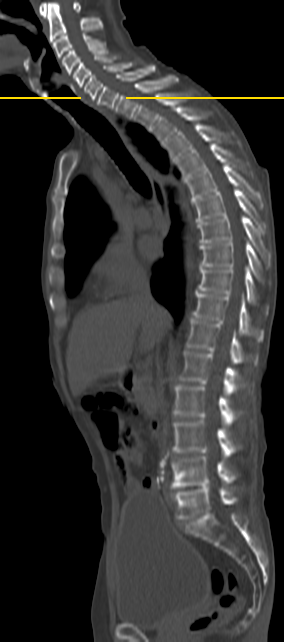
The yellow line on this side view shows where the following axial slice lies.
The line crosses the T1 vertebral body.
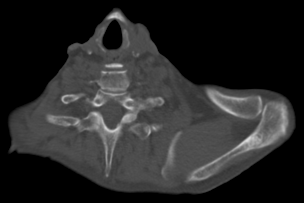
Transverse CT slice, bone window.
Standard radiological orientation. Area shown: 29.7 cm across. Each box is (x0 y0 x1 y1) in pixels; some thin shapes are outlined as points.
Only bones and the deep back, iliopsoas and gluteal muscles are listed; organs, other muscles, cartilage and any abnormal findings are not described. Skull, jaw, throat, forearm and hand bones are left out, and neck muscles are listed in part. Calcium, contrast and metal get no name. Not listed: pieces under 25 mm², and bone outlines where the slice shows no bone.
[{"structure": "part of C6", "location": "(105 64 121 67)"}, {"structure": "part of C7", "location": "(96 71 129 90)"}, {"structure": "T1 vertebra", "location": "outline 99,90 113,94 129,93 131,99 149,99 153,107 139,110 135,118 122,123 122,117 130,110 117,99 107,99 101,106 85,103 87,97 92,99"}, {"structure": "part of T2", "location": "outline 91,111 100,113 110,130 121,122 123,124 113,145 107,175 102,137 95,130 78,130 76,127 and (128 124 149 138)"}, {"structure": "left 1st rib", "location": "(149 97 163 105)"}, {"structure": "left 2nd rib", "location": "(144 124 161 133)"}, {"structure": "right 1st rib", "location": "(61 92 92 103)"}, {"structure": "right 2nd rib", "location": "(45 114 82 126)"}, {"structure": "left clavicle", "location": "(205 88 262 117)"}, {"structure": "left scapula", "location": "outline 275,101 282,101 286,107 287,124 282,135 231,159 206,177 187,178 189,171 227,152 252,133 261,122 262,107 and (166 133 182 166)"}, {"structure": "left deep back muscles", "location": "(116 134 144 170)"}, {"structure": "right deep back muscles", "location": "(76 133 103 166)"}]